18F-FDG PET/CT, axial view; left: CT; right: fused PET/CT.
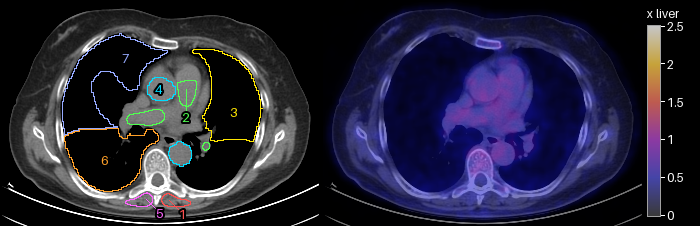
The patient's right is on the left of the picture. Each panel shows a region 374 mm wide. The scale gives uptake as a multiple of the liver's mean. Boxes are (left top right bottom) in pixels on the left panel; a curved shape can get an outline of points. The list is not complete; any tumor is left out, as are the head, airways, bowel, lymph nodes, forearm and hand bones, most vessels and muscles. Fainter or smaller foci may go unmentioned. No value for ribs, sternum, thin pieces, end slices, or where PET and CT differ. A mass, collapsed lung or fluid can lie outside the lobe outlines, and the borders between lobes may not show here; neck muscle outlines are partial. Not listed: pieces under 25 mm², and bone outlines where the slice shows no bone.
The slice passes through the chest.
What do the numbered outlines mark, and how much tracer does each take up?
1: left deep back muscles
2: pulmonary artery
3: left upper lobe, mean uptake 0.3 times the liver's
4: aorta, mean uptake 0.7 times the liver's
5: right deep back muscles
6: right lower lobe, mean uptake 0.3 times the liver's
7: right upper lobe, mean uptake 0.2 times the liver's
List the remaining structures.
Left lower lobe: (177 140 251 189); mean uptake 0.3 times the liver's
Right middle lobe: (92 72 136 125)
Right ventricular outflow tract at its junction with the pulmonary artery: (168 60 197 81); mean uptake 0.6 times the liver's
Left scapula: (255 131 283 167)
Right scapula: (34 127 58 161)
Sternum: (152 37 178 49)
Vertebrae (parts of two levels): (129 149 184 197) and (154 195 159 203); mean uptake 0.7 times the liver's
Right ribs: (82 36 102 53) and (57 77 66 97) and (56 121 63 149) and outline 74,174 96,191 123,197 104,198 92,196 77,185 72,178
Left ribs: (240 57 256 74) and (261 92 268 109) and (255 125 263 148) and outline 173,171 176,178 183,184 198,191 215,190 234,178 238,176 239,178 221,194 191,197 173,179 171,176